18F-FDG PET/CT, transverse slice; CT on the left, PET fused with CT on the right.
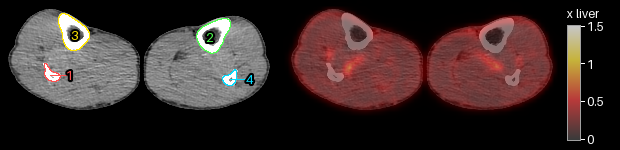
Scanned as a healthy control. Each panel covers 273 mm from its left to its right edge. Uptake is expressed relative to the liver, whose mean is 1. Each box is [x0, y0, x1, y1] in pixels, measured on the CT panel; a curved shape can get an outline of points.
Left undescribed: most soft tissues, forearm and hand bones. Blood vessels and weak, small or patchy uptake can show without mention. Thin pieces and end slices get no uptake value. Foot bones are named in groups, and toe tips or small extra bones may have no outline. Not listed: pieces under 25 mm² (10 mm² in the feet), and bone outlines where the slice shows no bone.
Lower legs.
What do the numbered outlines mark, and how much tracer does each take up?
1: right fibula
2: left tibia, mean uptake 0.1 times the liver's
3: right tibia, mean uptake 0.1 times the liver's
4: left fibula